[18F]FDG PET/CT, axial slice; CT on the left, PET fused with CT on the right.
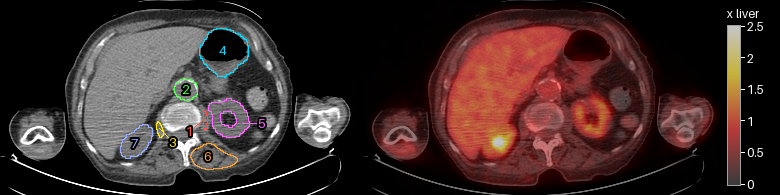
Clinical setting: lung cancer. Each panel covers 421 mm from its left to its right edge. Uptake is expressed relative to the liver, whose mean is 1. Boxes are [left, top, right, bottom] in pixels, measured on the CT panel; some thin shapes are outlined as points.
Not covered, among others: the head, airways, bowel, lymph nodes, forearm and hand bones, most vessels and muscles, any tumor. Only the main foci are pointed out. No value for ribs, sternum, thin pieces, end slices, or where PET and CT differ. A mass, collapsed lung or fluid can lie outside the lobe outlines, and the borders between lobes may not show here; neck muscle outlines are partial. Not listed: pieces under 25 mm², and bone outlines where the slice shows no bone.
The slice passes through the abdomen.
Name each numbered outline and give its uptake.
1: left psoas
2: aorta, mean uptake 0.8 times the liver's
3: right psoas
4: stomach, mean uptake 0.3 times the liver's
5: left kidney, mean uptake 1.1 times the liver's
6: left deep back muscles, mean uptake 0.4 times the liver's
7: right kidney, mean uptake 1.7 times the liver's
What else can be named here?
Left adrenal gland: [204, 87, 210, 94]
Liver: [84, 27, 207, 159]; mean uptake on this slice 1.0 times the whole liver's mean
Pancreas: [211, 75, 226, 92]
Inferior vena cava: [151, 91, 165, 102]
Right deep back muscles: [138, 151, 181, 173]; mean uptake 0.4 times the liver's
Left humerus: [298, 107, 339, 129]; mean uptake 0.2 times the liver's
Right humerus: [21, 125, 52, 143]; mean uptake 0.3 times the liver's
Vertebrae (parts of two levels): [173, 103, 199, 116] and [165, 124, 188, 131] and [192, 134, 199, 143] and [170, 137, 175, 147] and outline 190,139 193,139 195,143 188,149 188,165 184,165 182,152 178,148 175,148 173,144 176,140 184,144
Right ribs: [78, 103, 81, 113] and [87, 142, 95, 152] and [122, 163, 131, 165]
Left rib: [271, 125, 278, 137]
Increased uptake in or close to the right kidney lies at [130, 137, 141, 147]; peak over 2.5 x liver, where the scale ends.